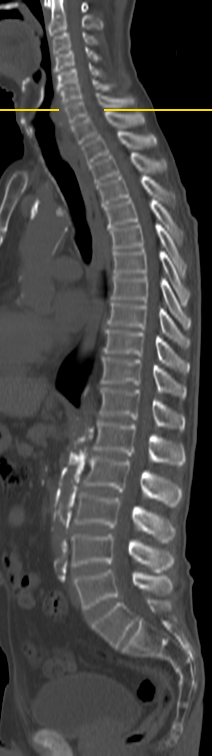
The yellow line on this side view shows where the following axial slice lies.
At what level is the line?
The line runs through the body of C7.
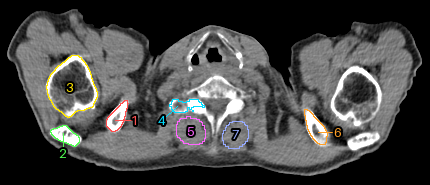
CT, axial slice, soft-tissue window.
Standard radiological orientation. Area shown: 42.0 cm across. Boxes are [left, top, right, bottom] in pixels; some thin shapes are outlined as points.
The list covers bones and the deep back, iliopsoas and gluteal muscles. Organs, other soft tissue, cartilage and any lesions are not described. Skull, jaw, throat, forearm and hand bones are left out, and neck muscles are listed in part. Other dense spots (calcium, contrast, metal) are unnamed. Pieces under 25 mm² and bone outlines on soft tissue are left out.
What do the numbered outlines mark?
1: right clavicle
2: right scapula
3: right humerus
4: T1 vertebra
5: right deep back muscles (part)
6: left clavicle
7: left deep back muscles (part)
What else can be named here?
C7 vertebra: outline 212,76 221,76 242,92 255,92 241,99 241,109 229,112 216,132 217,121 229,102 236,101 242,93 237,89 233,98 202,97 194,89 190,94 182,95 185,90 188,92 198,87 and [192, 107, 205, 112]
Left humerus: [331, 66, 381, 127]
Left scapula: [349, 130, 378, 149]